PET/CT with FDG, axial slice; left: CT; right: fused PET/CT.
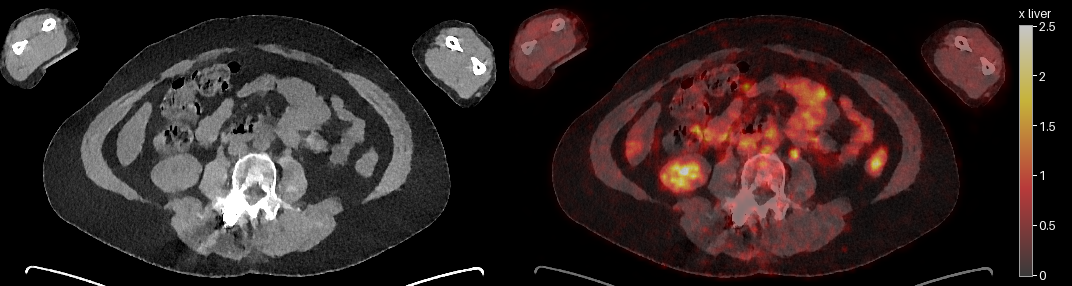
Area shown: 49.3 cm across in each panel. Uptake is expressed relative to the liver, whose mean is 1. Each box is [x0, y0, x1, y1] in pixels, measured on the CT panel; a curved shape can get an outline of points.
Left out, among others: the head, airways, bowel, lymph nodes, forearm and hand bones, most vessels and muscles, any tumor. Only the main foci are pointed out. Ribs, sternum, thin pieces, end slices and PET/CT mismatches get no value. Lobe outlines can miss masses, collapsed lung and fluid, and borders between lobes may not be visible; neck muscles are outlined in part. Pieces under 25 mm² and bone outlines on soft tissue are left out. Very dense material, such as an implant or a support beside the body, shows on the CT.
Abdomen.
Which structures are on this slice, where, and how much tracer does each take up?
The right kidney is at [150, 155, 200, 192], mean uptake 1.5 times the liver's. Liver at [116, 102, 151, 164]. The aorta is at [253, 136, 271, 149]. Inferior vena cava at [229, 141, 246, 154]. Left deep back muscles, [260, 211, 330, 253], mean uptake 0.2 times the liver's. The right deep back muscles are at [175, 216, 248, 256], mean uptake 0.2 times the liver's. Left psoas, [280, 156, 305, 199], mean uptake 0.2 times the liver's. The right psoas is at [200, 157, 228, 198], mean uptake 0.3 times the liver's. The vertebra is at [212, 154, 293, 218], mean uptake 0.7 times the liver's.
Increased uptake in or close to the right kidney lies at [166, 167, 181, 174]; peak above 2.5 times the liver's mean, the top of the scale.